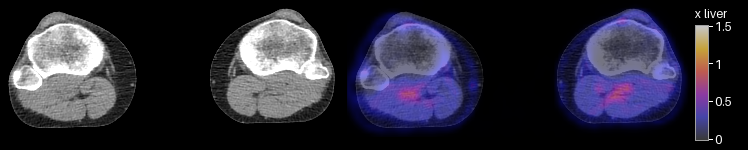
FDG PET/CT, axial slice; left: CT; right: fused PET/CT.
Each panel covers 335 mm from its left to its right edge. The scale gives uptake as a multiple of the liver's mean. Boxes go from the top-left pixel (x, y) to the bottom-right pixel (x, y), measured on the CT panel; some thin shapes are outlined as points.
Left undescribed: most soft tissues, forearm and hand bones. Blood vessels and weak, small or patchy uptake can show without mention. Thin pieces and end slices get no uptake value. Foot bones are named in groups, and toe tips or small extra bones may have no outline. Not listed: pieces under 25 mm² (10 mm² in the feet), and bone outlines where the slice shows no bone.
Knee region.
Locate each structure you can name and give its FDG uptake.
[{"structure": "left fibula", "location": "(304, 61) to (328, 79)", "uptake": "mean uptake 0.2 times the liver's"}, {"structure": "right fibula", "location": "(13, 66) to (42, 90)", "uptake": "mean uptake 0.2 times the liver's"}, {"structure": "left tibia", "location": "(240, 19) to (316, 76)", "uptake": "mean uptake 0.1 times the liver's"}, {"structure": "right tibia", "location": "(27, 23) to (103, 78)", "uptake": "mean uptake 0.1 times the liver's"}]